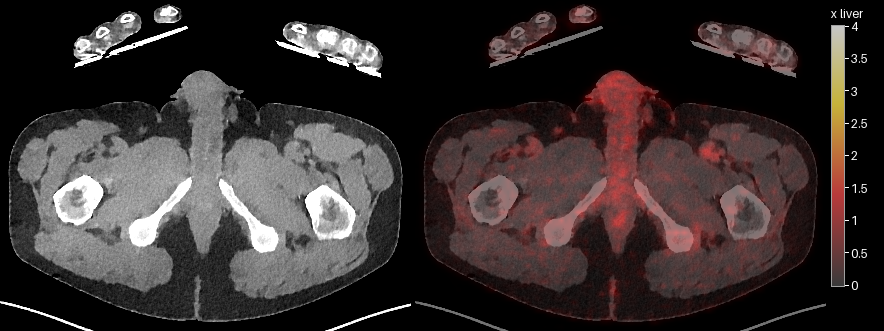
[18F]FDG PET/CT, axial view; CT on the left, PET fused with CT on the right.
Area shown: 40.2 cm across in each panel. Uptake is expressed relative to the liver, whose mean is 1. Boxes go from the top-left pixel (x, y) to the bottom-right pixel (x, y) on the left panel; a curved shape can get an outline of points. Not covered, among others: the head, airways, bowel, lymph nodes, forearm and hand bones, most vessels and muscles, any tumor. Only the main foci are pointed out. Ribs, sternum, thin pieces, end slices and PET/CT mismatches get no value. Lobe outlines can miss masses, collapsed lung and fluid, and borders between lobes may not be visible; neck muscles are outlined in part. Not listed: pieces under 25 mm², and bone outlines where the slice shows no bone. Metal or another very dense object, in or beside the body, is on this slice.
Pelvis.
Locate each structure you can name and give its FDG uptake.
Left gluteus maximus, (234, 244) to (362, 294), mean uptake 0.2 times the liver's. Right gluteus maximus, (41, 225) to (171, 286), mean uptake 0.2 times the liver's. The left iliopsoas is at (309, 173) to (321, 184). The right iliopsoas is at (89, 161) to (100, 172). Left inferior pubic (ischiopubic) ramus and ischium, outline (221, 178) (232, 187) (235, 197) (259, 223) (274, 229) (277, 234) (274, 249) (261, 253) (253, 246) (249, 227) (219, 188), mean uptake 0.6 times the liver's. Right inferior pubic (ischiopubic) ramus and ischium outline (187, 178) (188, 188) (160, 218) (151, 243) (135, 245) (130, 240) (130, 226) (154, 214): mean uptake 0.5 times the liver's. Left femur, (305, 184) to (355, 239), mean uptake 0.2 times the liver's. Right femur, (54, 174) to (103, 223), mean uptake 0.2 times the liver's.